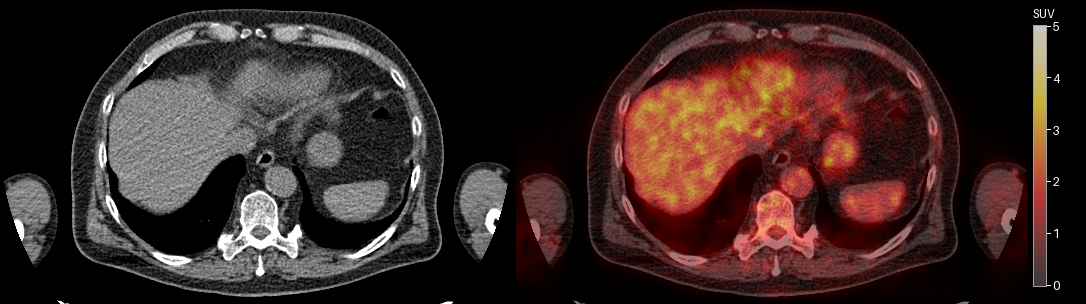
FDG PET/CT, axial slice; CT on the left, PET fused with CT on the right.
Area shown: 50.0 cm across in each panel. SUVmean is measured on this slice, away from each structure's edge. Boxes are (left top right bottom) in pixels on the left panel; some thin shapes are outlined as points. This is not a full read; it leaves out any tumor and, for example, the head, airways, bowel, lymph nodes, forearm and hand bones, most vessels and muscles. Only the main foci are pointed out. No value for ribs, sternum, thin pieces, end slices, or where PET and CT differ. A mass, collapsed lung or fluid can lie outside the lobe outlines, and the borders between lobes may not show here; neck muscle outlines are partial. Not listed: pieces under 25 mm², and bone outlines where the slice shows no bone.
Level of the lung bases and upper abdomen.
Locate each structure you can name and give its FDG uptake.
The liver is at (109 79 239 211) and (238 62 262 92), mean SUV 2.4. Lower lobe of the left lung, outline 294,167 302,173 314,209 324,218 341,224 379,221 404,203 399,214 379,234 348,248 326,248 304,231 300,220 304,193, mean SUV 0.6. The lower lobe of the right lung is at (109 156 243 254), mean SUV 0.6. Middle lobe of the right lung at (131 59 159 86). Spleen (323 181 387 220): mean SUV 1.6. Stomach with its contents (308 133 340 166): mean SUV 2.3. Right ventricle at (260 70 327 107). Aorta, (264 167 297 197), mean SUV 1.7. The IVC is at (223 128 256 154), mean SUV 1.4. The left paraspinal muscles are at (266 250 327 275), mean SUV 0.8. Right paraspinal muscles, (198 252 254 277), mean SUV 0.9. The left humerus is at (486 208 499 232). Vertebrae (parts of two levels), (223 192 297 260) and (257 256 262 274), mean SUV 1.9. The right ribs are at (137 64 145 74) and (103 95 113 114) and (100 144 105 167) and (106 196 119 223) and (219 235 232 249) and (154 253 191 264). Left ribs at (392 70 405 87) and (412 118 420 135) and (411 167 419 191) and (288 229 300 237) and outline 391,229 393,231 387,240 383,241 373,251 359,257 345,257 345,255 353,255 364,249.